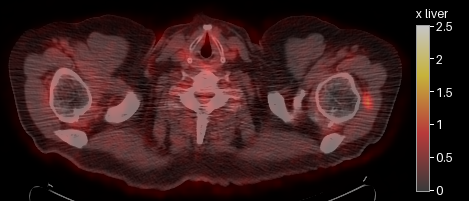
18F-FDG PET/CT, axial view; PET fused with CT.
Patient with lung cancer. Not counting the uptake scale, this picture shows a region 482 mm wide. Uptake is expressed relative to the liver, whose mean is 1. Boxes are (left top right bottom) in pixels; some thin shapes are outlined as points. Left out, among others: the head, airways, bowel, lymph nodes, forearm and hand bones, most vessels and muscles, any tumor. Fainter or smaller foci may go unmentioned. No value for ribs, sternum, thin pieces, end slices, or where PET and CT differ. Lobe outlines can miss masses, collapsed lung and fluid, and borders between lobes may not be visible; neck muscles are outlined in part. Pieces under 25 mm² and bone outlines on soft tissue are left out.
The slice passes through the lower neck.
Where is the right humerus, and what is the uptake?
At (50 68 91 122); mean uptake 0.2 times the liver's.
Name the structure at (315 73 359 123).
Left humerus, mean uptake 0.2 times the liver's.
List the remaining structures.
Right scapula: (56 129 86 147); mean uptake 0.2 times the liver's
Right clavicle: (105 93 138 122); mean uptake 0.3 times the liver's
Vertebrae (parts of three levels): (183 72 220 84) and (222 75 228 80) and (169 82 242 114) and (168 101 176 108) and (230 104 237 110) and (197 112 207 143); mean uptake 0.4 times the liver's
Left clavicle: (269 93 293 121); mean uptake 0.1 times the liver's
Right deep back muscles (part): (168 109 193 147); mean uptake 0.3 times the liver's
Left scapula: (321 133 343 152) and (290 91 303 120) and (310 112 323 122); mean uptake 0.2 times the liver's
Left deep back muscles (part): (207 112 234 149); mean uptake 0.3 times the liver's